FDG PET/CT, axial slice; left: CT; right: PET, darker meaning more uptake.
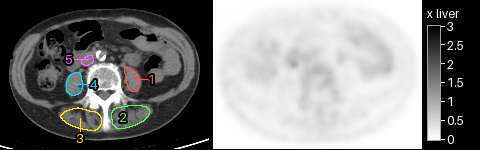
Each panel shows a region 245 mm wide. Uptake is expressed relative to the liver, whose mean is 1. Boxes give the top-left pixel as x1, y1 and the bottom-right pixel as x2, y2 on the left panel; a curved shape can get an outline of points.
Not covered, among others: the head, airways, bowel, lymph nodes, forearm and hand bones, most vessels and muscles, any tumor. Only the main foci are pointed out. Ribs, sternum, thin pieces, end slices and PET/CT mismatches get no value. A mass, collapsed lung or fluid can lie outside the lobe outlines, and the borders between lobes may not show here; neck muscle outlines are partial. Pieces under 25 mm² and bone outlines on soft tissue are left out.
Abdomen.
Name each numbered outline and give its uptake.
1: left psoas, mean uptake 0.2 times the liver's
2: left deep back muscles, mean uptake 0.3 times the liver's
3: right deep back muscles, mean uptake 0.3 times the liver's
4: right psoas, mean uptake 0.3 times the liver's
5: inferior vena cava
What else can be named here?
Aorta: x1=96 y1=51 x2=104 y2=59
Vertebra: outline 110,64 116,67 121,91 133,100 125,103 120,99 111,100 106,111 107,127 104,128 104,112 99,102 95,102 92,107 77,102 88,91 90,69 94,65; mean uptake 0.6 times the liver's